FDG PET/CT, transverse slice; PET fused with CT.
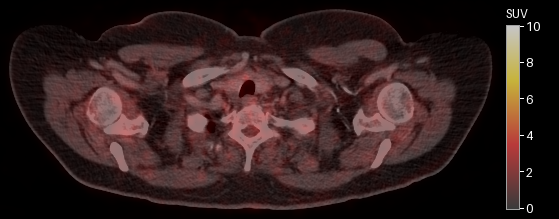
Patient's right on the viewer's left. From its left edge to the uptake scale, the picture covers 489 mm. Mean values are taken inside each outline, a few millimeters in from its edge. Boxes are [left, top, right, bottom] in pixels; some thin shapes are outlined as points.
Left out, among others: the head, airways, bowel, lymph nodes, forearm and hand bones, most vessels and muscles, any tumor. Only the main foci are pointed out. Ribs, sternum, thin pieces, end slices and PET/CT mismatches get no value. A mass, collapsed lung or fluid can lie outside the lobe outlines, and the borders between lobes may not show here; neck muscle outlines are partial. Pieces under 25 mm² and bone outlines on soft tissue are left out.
Level of the thoracic inlet.
The left thyroid lobe is at [245, 72, 269, 93], SUVmean 1.4. The right thyroid lobe is at [225, 73, 244, 98]. Left deep back muscles [256, 141, 284, 169]: SUVmean 1.1. Right deep back muscles, [214, 143, 243, 168], SUVmean 1.1. Left clavicle at [283, 69, 316, 86]. The right clavicle is at [182, 67, 226, 87], SUVmean 0.8. The left humerus is at [377, 83, 413, 125], SUVmean 0.9. Right humerus [86, 87, 122, 127]: SUVmean 1.1. Left scapula, [353, 109, 396, 134] and [371, 138, 390, 167], SUVmean 1.2. The right scapula is at [102, 114, 147, 136] and [110, 141, 127, 170], SUVmean 1.5. Vertebra, outline 246,108 261,109 267,127 281,135 268,137 253,149 248,170 245,170 245,148 228,136 237,114, SUVmean 1.6. Right rib at [221, 114, 232, 122] and [188, 115, 206, 131]. Left rib: [269, 117, 313, 132].